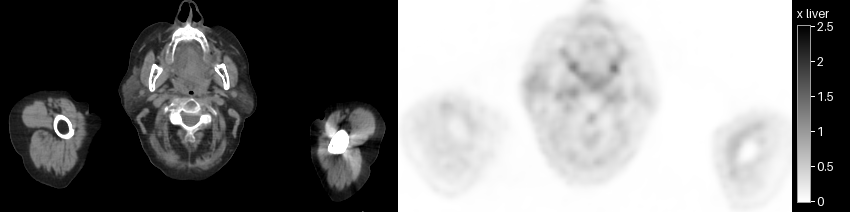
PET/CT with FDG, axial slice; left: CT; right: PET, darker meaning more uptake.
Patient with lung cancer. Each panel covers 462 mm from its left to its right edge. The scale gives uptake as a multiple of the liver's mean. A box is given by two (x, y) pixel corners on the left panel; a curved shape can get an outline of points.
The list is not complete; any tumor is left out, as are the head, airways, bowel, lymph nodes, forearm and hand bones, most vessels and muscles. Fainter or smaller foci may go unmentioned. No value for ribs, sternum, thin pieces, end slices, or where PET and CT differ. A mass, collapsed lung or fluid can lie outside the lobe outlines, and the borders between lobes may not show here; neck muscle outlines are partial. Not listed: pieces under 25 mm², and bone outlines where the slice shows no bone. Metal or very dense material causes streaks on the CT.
Level of the upper cervical spine.
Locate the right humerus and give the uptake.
At (54, 115)-(73, 138); mean uptake 0.2 times the liver's.
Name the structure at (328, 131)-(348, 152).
Left humerus, mean uptake 0.6 times the liver's.
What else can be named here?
Cervical vertebrae (parts of two levels): (165, 99)-(199, 116) and (210, 108)-(215, 113) and outline (203, 115) (208, 115) (210, 121) (208, 123) (201, 122) (193, 133) (193, 141) (189, 140) (186, 137) (186, 127) (195, 126) and (170, 116)-(180, 124) and (178, 119)-(185, 128); mean uptake 0.2 times the liver's